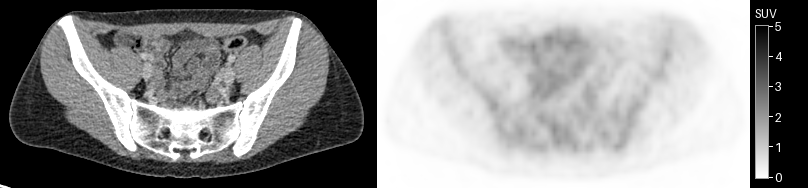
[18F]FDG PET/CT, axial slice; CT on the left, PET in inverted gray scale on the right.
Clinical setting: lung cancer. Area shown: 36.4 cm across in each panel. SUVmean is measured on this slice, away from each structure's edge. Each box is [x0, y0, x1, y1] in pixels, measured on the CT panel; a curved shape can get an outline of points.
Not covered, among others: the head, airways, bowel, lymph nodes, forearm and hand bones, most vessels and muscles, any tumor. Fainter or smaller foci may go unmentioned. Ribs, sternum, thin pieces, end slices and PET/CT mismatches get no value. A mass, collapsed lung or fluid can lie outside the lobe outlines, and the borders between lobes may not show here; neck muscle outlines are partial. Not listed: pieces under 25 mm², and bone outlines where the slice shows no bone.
The slice passes through the pelvis.
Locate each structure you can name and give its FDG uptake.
On this slice:
- Left iliac artery: [227, 54, 235, 62]
- Right iliac artery: [139, 52, 148, 59]
- Left iliac vein: [222, 65, 234, 85]
- Right iliac vein: [142, 63, 152, 79]
- Right paraspinal muscles: [153, 154, 168, 158]
- Left gluteus maximus: outline 296,119 302,119 302,122 294,130 265,147 256,148 256,143 264,134; mean SUV 0.4
- Right gluteus maximus: outline 64,111 77,112 94,120 108,129 121,147 134,156 115,150 91,131 69,121 62,113; mean SUV 0.4
- Left gluteus medius: outline 315,39 322,42 326,51 322,90 314,101 285,121 262,128 278,95 306,70; mean SUV 0.5
- Right gluteus medius: outline 45,52 54,57 70,79 94,95 103,105 111,124 102,124 50,93 42,76 41,60; mean SUV 0.5
- Left gluteus minimus: outline 303,29 311,34 312,39 305,70 288,87 281,88 295,64 296,40; mean SUV 0.7
- Right gluteus minimus: outline 59,32 66,43 69,61 89,87 70,78 58,64 55,40; mean SUV 0.6
- Left iliopsoas muscle: [233, 23, 289, 91]; mean SUV 0.8
- Right iliopsoas muscle: [81, 34, 140, 88]; mean SUV 0.7
- Left iliac bone: outline 293,19 300,20 294,64 272,95 251,147 236,155 233,146 239,136 241,103 275,70 289,42; mean SUV 1.3
- Right iliac bone: outline 65,15 71,15 81,47 92,67 107,82 128,95 131,106 129,131 134,150 122,144 101,95 76,70 69,40 59,25 59,20; mean SUV 1.2
- Sacrum: [132, 102, 240, 158]; mean SUV 1.4